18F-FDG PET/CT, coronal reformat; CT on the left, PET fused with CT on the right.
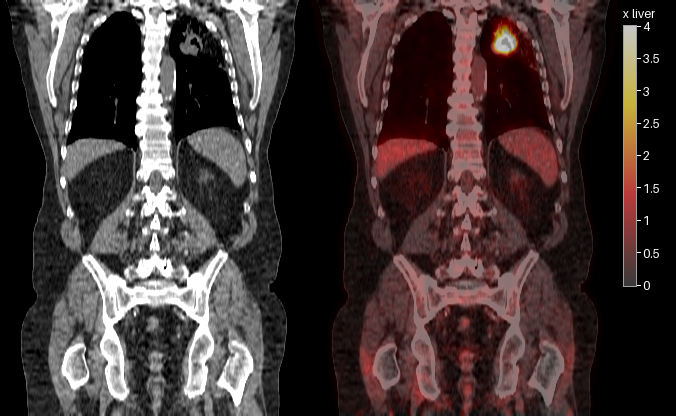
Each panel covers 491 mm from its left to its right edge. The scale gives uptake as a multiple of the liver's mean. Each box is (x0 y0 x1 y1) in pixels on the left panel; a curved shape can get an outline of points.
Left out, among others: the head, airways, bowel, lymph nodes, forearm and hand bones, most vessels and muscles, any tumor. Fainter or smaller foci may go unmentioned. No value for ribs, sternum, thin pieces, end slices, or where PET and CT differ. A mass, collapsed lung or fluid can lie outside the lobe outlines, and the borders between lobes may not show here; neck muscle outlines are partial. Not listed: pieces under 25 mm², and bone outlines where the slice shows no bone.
The plane lies in the back part of the trunk.
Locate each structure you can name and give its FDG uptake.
The liver is at (66 141 123 180), here 1.1 times the whole liver's mean. The lower lobe of the left lung is at (171 50 239 140), about 0.3 x liver. The lower lobe of the right lung is at (67 66 141 149), about 0.3 x liver. Upper lobe of the left lung (196 25 224 68) and outline 182,16 190,16 192,21 184,22 179,31 177,49 170,49 171,31: about 0.5 x liver. The upper lobe of the right lung is at (80 13 140 80), about 0.3 x liver. Spleen (188 128 246 187): about 0.8 x liver. Aorta, (160 56 176 99), about 0.7 x liver. The left paraspinal muscles are at (163 222 187 249). Right paraspinal muscles: (130 231 145 249). Left gluteus maximus: (249 322 258 346). The right gluteus maximus is at (53 303 69 349), about 0.4 x liver. Left gluteus medius, (213 263 256 340), about 0.3 x liver. Right gluteus medius, (67 263 96 318), about 0.3 x liver. Left pelvic bone, outline 218,250 223,250 227,255 225,262 215,275 207,300 207,327 213,341 213,349 211,356 204,363 206,366 206,381 202,393 197,393 196,396 191,396 190,399 188,394 184,393 184,388 188,381 189,353 199,327 199,322 190,315 196,296 196,275 200,275 201,278 204,277 208,266 218,255, about 0.4 x liver. Right iliac bone and ischium outline 82,256 92,256 92,259 102,269 106,278 109,275 113,275 112,287 115,294 115,306 120,313 120,318 113,322 112,327 118,338 123,357 123,381 125,387 128,388 128,393 124,399 117,399 108,390 106,381 106,366 108,363 102,356 100,349 100,341 106,331 106,325 103,321 103,297 95,278 82,262: about 0.5 x liver. Sacrum (113 275 196 315): about 0.6 x liver. The left femur is at (218 341 253 406), about 0.2 x liver. Right femur (62 344 88 390): about 0.2 x liver. Left humerus, (244 0 268 12), about 0.1 x liver. Right humerus, (41 0 65 12), about 0.3 x liver. The left scapula is at outline 221,0 243,0 248,9 257,9 257,43 261,63 261,83 258,99 253,108 251,100 254,96 254,75 245,40 243,22 237,13 233,12 232,8 223,8, about 0.3 x liver. Right scapula outline 66,0 87,0 87,2 83,12 71,13 63,31 52,75 52,90 55,97 55,105 53,105 48,93 46,78 59,31 56,27 55,30 52,30 51,13 54,12 54,9 61,9: about 0.5 x liver. Vertebrae (parts of 18 levels), (160 0 164 2) and (130 0 151 8) and (162 0 181 8) and (144 9 166 30) and (145 31 164 43) and (144 44 162 58) and (143 56 159 71) and (144 72 158 83) and (142 84 159 99) and (140 97 162 112) and (138 113 168 127) and (141 128 169 146) and (141 147 170 165) and (141 166 171 180) and (134 188 175 215) and (141 203 146 215) and (166 203 184 215) and (127 210 133 215) and (150 216 159 227) and (142 228 146 234) and (165 228 168 234) and (150 235 159 249) and (141 253 165 268) and (159 260 187 277) and (125 263 150 277) and (149 282 159 284), about 0.7 x liver. The right ribs are at (133 9 142 18) and (94 16 105 27) and (141 25 143 33) and (81 34 88 43) and (76 50 82 58) and (75 66 80 74) and (73 81 77 93) and (70 100 75 112) and (65 122 70 133) and (62 147 65 159) and (137 172 140 180) and (61 178 64 187) and (67 206 72 218). The left ribs are at (182 0 189 5) and (168 16 175 21) and (206 22 215 30) and (166 28 168 33) and (221 41 227 49) and (226 53 231 62) and (229 69 234 77) and (232 81 236 93) and (233 97 239 108) and (238 116 243 127) and (246 141 250 152) and (251 172 255 180) and (245 203 249 212).
A focus of increased uptake lies in the chest, left of the midline, next to the upper lobe of the left lung and the lower lobe of the left lung, at (182 25 206 55); peak above the display maximum of 4 x liver.